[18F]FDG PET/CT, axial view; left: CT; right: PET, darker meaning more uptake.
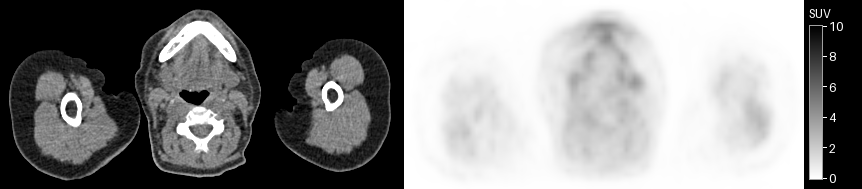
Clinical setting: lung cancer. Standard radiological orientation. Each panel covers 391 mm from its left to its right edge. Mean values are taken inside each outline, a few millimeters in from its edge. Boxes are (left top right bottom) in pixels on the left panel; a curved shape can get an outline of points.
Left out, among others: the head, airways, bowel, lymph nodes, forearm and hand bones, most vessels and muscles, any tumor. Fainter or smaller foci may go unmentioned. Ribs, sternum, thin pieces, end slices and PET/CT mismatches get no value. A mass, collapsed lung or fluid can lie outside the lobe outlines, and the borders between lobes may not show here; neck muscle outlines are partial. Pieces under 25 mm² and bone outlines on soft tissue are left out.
Level of the middle cervical spine.
Left humerus, (322 81 343 111), mean SUV 1.2. Right humerus, (61 93 81 127), mean SUV 1.4. Cervical vertebrae (parts of two levels) at (193 106 205 112) and outline 209,109 216,114 215,120 222,120 223,128 206,142 206,152 197,150 197,143 178,133 177,128 187,121 190,111 195,116 202,116.
Focal uptake at the level of the middle of the neck, over 4 cm in front of the spine, near the midline, at (191 23 209 42): SUV up to 4.5 here.